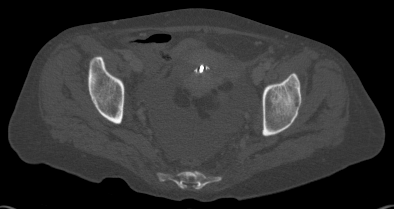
CT, axial slice, bone window.
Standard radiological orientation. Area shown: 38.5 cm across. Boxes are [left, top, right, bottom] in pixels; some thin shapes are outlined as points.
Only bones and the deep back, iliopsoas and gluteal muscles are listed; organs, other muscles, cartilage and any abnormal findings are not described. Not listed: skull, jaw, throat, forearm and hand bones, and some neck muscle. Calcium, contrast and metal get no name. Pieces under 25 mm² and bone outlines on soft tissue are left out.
Pelvic level.
The left ilium and acetabulum are at [262, 73, 301, 135]. The right ilium and acetabulum are at [87, 57, 123, 123]. Sacrum: [158, 172, 220, 189]. Left gluteus maximus: outline 338,122 344,125 344,134 336,144 264,170 248,180 235,180 235,170 246,162 295,139 327,130. Right gluteus maximus: outline 46,113 73,119 112,141 133,148 147,162 156,180 143,180 116,161 55,137 44,120. Left gluteus medius at [308, 73, 344, 130]. Right gluteus medius at [41, 58, 76, 115]. Left gluteus minimus: [294, 71, 322, 126]. Right gluteus minimus at [63, 53, 96, 112]. Left iliopsoas: [268, 51, 311, 80]. The right iliopsoas is at [83, 39, 127, 77].